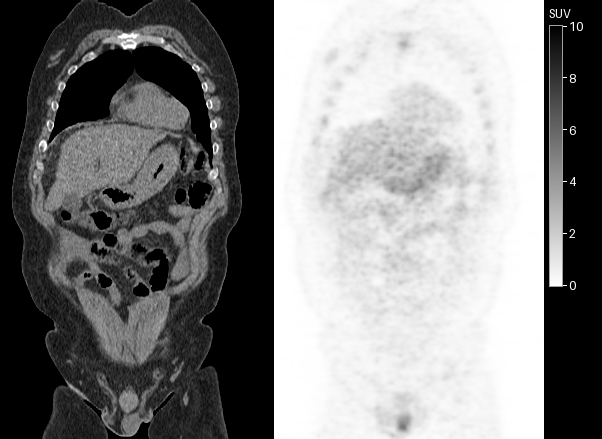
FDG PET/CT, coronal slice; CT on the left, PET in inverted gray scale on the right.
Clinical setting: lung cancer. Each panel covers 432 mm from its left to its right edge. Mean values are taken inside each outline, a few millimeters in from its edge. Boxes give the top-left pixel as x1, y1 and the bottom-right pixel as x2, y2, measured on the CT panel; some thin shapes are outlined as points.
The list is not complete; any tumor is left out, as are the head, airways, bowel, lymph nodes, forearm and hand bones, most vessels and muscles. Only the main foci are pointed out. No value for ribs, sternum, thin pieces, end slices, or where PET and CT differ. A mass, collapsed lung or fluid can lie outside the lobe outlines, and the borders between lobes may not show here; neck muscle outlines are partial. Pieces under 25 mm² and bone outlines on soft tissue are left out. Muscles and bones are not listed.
The plane lies in the front part of the trunk.
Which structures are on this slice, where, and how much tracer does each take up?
Gallbladder x1=62 y1=193 x2=81 y2=211: mean SUV 1.5. The liver is at x1=44 y1=124 x2=164 y2=209, mean SUV 2.3. Lower lobe of the left lung at x1=200 y1=139 x2=211 y2=158. The lower lobe of the right lung is at outline 59,122 71,125 62,128 50,140 54,126. The middle lobe of the right lung is at x1=55 y1=88 x2=117 y2=123, mean SUV 0.3. Upper lobe of the left lung x1=133 y1=49 x2=209 y2=140: mean SUV 0.3. Upper lobe of the right lung, x1=66 y1=51 x2=132 y2=87, mean SUV 0.4. The stomach with its contents is at x1=100 y1=144 x2=178 y2=207, mean SUV 2.8; in or next to it: SUV up to 4.8 here. Heart muscle, x1=155 y1=98 x2=189 y2=130, mean SUV 1.2. Right atrium at x1=113 y1=96 x2=118 y2=100. Left ventricle x1=163 y1=101 x2=183 y2=125: mean SUV 1.3. Right ventricle, x1=121 y1=83 x2=165 y2=128, mean SUV 1.5.
A focus of increased uptake lies in the region below the hip bones, near the midline, at x1=125 y1=420 x2=132 y2=429; SUV up to 5.5 here.